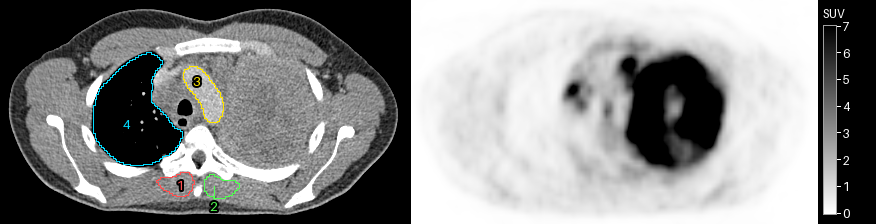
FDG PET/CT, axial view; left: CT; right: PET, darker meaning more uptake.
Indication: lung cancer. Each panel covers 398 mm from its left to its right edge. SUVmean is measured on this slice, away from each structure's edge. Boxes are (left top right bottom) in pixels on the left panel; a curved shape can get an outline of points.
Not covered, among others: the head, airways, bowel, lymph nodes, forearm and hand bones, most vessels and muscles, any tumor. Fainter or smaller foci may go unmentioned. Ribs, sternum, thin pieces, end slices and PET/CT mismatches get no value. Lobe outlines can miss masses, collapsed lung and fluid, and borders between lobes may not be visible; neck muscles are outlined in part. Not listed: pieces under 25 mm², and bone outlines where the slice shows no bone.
Chest.
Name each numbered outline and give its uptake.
1: right deep back muscles, SUVmean 1.3
2: left deep back muscles, SUVmean 1.3
3: aorta, SUVmean 1.8
4: right upper lobe, SUVmean 0.5
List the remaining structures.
Left scapula: outline 343,126 351,127 353,134 338,143 333,158 315,178 311,187 312,198 287,206 293,195 304,188 330,159 338,132; SUVmean 1.3
Right scapula: outline 49,115 61,119 67,151 85,180 99,188 104,201 77,189 78,173 63,147 59,130 47,122; SUVmean 1.1
Sternum: (175 37 239 54)
Vertebrae (parts of two levels): (186 126 215 150) and outline 187,149 191,151 189,158 196,171 203,167 208,151 216,163 231,172 231,176 224,179 209,168 202,173 184,168 171,176 166,175 164,169 170,163 183,159 and (195 185 200 195)
Right ribs: (87 77 100 104) and (83 126 94 150) and (160 144 184 167) and (106 163 146 176)
Left ribs: (307 71 322 99) and (309 125 322 151) and outline 217,146 229,158 253,169 271,171 296,167 280,179 266,181 253,178 234,172 219,160 214,154
An area of increased uptake lies in the chest, left of the midline, next to a left rib and the aorta, covering (205 50 315 171); peak above SUV 7, the top of the scale. A focus of increased uptake lies in the chest, right of the midline, next to the right upper lobe, at (152 76 181 112); peak above SUV 7, the top of the scale. Focal uptake in the chest, near the midline, next to the aorta and the spine, at (192 103 200 125): peak SUV 4.7 in this picture.